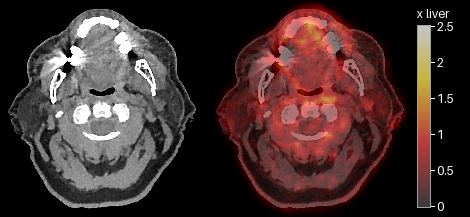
PET/CT with FDG, axial slice; CT on the left, PET fused with CT on the right.
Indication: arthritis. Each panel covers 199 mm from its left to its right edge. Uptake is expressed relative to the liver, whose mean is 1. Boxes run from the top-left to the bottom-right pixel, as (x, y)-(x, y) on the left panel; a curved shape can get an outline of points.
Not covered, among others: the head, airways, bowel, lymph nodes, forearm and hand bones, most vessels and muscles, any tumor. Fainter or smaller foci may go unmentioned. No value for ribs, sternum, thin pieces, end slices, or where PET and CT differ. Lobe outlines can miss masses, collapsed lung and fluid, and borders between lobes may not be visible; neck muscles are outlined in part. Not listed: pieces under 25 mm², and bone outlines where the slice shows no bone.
Level of the upper cervical spine.
Structures:
Cervical vertebrae (parts of two levels): (86, 102)-(120, 119) and (123, 105)-(128, 118) and (74, 107)-(80, 123); about 0.6 x liver
A focus of increased uptake lies at the level of the upper neck, over 4 cm in front of the spine, near the midline, at (99, 23)-(104, 27); up to 1.5 x liver.